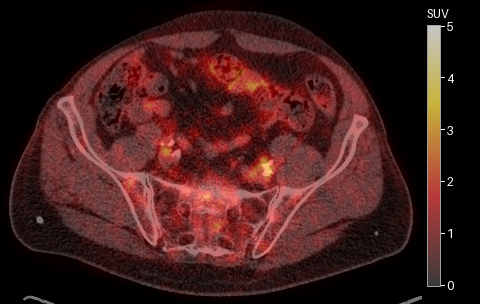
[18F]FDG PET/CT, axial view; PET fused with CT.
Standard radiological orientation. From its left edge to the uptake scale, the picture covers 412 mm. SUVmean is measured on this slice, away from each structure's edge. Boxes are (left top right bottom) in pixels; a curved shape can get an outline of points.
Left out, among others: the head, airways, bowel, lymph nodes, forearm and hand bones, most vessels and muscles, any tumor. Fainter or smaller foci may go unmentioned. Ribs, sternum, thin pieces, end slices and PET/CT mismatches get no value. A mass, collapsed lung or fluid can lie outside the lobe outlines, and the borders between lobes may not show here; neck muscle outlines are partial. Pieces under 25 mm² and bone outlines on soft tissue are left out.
The slice passes through the pelvis.
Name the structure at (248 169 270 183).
Left iliac vein.
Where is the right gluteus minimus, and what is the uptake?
Outline 59,115 66,123 76,148 101,174 73,160 60,135 57,125; mean SUV 0.8.
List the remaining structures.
Left gluteus minimus: (338 167 349 177)
Left iliopsoas muscle: (271 120 349 185); mean SUV 0.8
Right iliac bone: outline 70,95 92,148 113,166 147,176 144,180 149,189 150,211 156,226 155,243 145,239 116,181 88,159 74,142 67,116 57,106 60,98; mean SUV 1.2
Sacrum: (147 176 276 256); mean SUV 1.3
Right gluteus medius: (40 132 127 220); mean SUV 0.8
Left paraspinal muscles: (222 258 232 263)
Left gluteus medius: outline 368,143 377,149 380,161 380,189 373,205 366,211 342,215 300,236 284,239 285,230 297,213 356,168; mean SUV 0.8
Left gluteus maximus: outline 325,230 338,230 340,236 300,259 269,268 262,266 262,261 281,247 300,243; mean SUV 0.8
Right iliac vein: (157 147 172 163)
Right paraspinal muscles: (171 250 190 260)
Right iliac artery: (161 136 173 145)
Right gluteus maximus: outline 59,209 70,209 124,230 144,241 150,252 147,256 136,256 90,239 60,222 57,217; mean SUV 0.6
Right iliopsoas muscle: (84 113 160 169); mean SUV 0.9
Left iliac bone: outline 354,115 366,118 367,125 358,135 347,165 314,189 290,216 272,246 261,256 253,257 254,244 267,225 277,189 282,186 301,187 323,175 338,160; mean SUV 1.2
Left iliac artery: (264 160 276 172)